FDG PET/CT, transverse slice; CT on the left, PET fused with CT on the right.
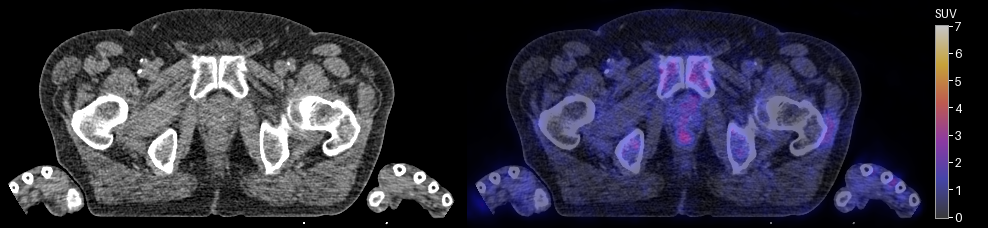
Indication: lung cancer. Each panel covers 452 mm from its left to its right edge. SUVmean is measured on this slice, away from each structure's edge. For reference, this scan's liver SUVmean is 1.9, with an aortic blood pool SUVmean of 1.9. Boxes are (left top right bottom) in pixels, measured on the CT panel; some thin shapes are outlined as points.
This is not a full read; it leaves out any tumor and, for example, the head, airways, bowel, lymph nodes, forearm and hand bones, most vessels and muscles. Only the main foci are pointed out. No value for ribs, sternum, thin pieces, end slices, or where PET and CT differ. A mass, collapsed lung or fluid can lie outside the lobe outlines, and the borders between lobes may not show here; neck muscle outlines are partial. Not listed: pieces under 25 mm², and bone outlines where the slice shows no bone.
Pelvic level.
Outlined structures:
- Left femoral artery: (288 59 294 67)
- Left femoral vein: (275 61 287 73)
- Left gluteus maximus: (244 156 356 203); SUVmean 0.5
- Right gluteus maximus: (84 153 193 201); SUVmean 0.4
- Left iliopsoas: (300 64 331 90); SUVmean 0.8
- Right iliopsoas: (106 68 134 92); SUVmean 0.7
- Left ischium: (260 121 288 173); SUVmean 1.3
- Left pubic bone: (218 56 248 98); SUVmean 1.9
- Right pubic bone: (191 56 216 100); SUVmean 1.7
- Right ischium: (147 128 176 173); SUVmean 1.4
- Left femur: (298 95 360 154); SUVmean 0.5
- Right femur: (71 93 127 148); SUVmean 0.5